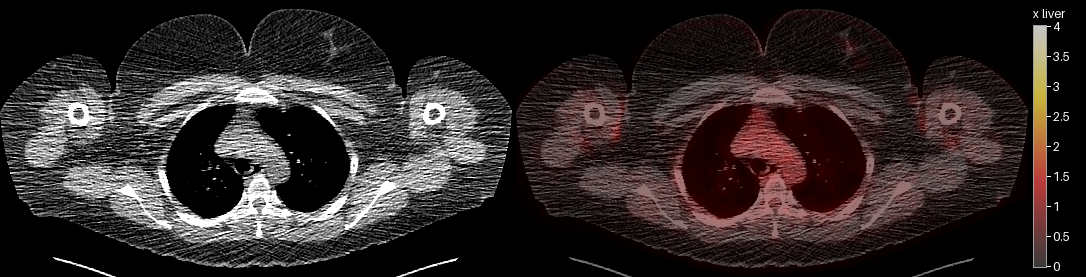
PET/CT with FDG, axial slice; CT on the left, PET fused with CT on the right.
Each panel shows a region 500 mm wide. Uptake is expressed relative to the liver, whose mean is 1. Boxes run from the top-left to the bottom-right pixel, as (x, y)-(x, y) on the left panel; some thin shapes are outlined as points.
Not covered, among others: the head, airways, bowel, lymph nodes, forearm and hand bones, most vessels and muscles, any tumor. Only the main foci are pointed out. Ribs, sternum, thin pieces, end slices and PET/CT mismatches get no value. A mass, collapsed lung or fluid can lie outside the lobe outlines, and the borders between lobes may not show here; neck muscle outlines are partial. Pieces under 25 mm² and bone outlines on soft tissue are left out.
Thoracic level.
Left upper lobe, (261, 110)-(347, 210), mean uptake 0.3 times the liver's. Right upper lobe (169, 108)-(241, 216): mean uptake 0.3 times the liver's. The aorta is at (233, 128)-(290, 184), mean uptake 0.9 times the liver's. Left deep back muscles (263, 216)-(288, 233): mean uptake 0.3 times the liver's. Right deep back muscles (229, 216)-(254, 233): mean uptake 0.4 times the liver's. Left humerus, (423, 103)-(445, 123), mean uptake 0.3 times the liver's. The right humerus is at (67, 102)-(89, 124), mean uptake 0.3 times the liver's. Left scapula: outline (384, 181) (391, 182) (394, 187) (379, 196) (353, 225) (346, 227) (370, 203). Right scapula at (119, 185)-(170, 227). Sternum: (236, 86)-(275, 102). Vertebrae (parts of two levels): (252, 177)-(268, 185) and outline (249, 191) (267, 193) (270, 204) (282, 210) (285, 218) (264, 212) (266, 200) (262, 196) (255, 196) (251, 200) (254, 213) (232, 218) (238, 210) (248, 204) (251, 193) and (257, 219)-(260, 236). Right ribs at (183, 105)-(205, 124) and (158, 171)-(173, 201) and outline (244, 194) (245, 202) (230, 217) (213, 224) (198, 225) (181, 218) (180, 214) (187, 214) (201, 220) (222, 216) (237, 206). Left ribs at (315, 106)-(333, 124) and (351, 159)-(356, 175) and (271, 192)-(279, 204) and outline (343, 197) (344, 197) (345, 199) (344, 200) (344, 202) (343, 202) (342, 204) (340, 205) (340, 207) (338, 207) (337, 208) (337, 210) (335, 210) (334, 212) (331, 214) (331, 215) (326, 216) (325, 218) (323, 219) (308, 219) (305, 217) (303, 217) (302, 216) (299, 216) (296, 214) (292, 214) (288, 216) (283, 211) (282, 209) (282, 208) (286, 208) (288, 209) (293, 214) (302, 214) (303, 215) (307, 215) (307, 218) (308, 219) (309, 217) (317, 217) (318, 216) (320, 216) (321, 214) (323, 213) (323, 211) (325, 211) (327, 210) (328, 208) (330, 208) (331, 207) (332, 205) (332, 203) (334, 203) (336, 202) (337, 200) (342, 199).